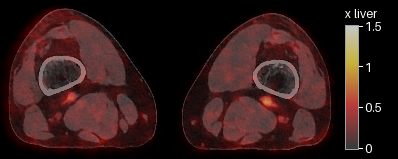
18F-FDG PET/CT, axial slice; PET fused with CT.
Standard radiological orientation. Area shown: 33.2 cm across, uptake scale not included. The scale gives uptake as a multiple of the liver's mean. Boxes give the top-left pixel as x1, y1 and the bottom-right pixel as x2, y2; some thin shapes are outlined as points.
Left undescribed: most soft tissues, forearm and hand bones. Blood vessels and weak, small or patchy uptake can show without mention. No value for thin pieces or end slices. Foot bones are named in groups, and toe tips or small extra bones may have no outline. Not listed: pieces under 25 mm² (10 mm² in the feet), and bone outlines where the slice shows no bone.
Thigh level.
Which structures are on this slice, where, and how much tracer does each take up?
Outlined structures:
Left femur: x1=252 y1=59 x2=298 y2=98; mean uptake 0.1 times the liver's
Right femur: x1=38 y1=55 x2=85 y2=94; mean uptake 0.1 times the liver's